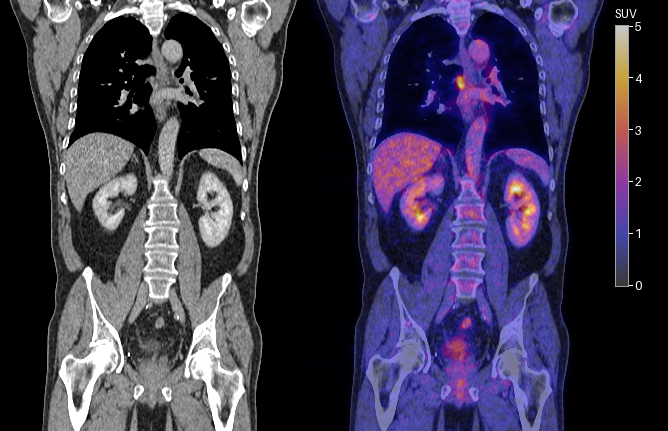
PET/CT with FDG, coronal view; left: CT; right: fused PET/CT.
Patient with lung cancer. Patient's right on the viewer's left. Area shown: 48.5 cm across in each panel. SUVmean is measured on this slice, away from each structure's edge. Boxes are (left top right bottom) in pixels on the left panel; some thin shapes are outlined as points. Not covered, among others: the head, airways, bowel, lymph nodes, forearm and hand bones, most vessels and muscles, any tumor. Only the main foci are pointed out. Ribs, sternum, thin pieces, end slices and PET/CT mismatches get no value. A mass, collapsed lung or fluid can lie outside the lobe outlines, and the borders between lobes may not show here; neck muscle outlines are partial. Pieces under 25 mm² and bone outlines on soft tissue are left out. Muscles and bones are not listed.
The plane lies in the middle of the trunk.
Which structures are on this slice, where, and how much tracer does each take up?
Outlined structures:
- Right adrenal gland: (131 154 137 162)
- Left kidney: (197 172 232 246); SUVmean 2.5
- Right kidney: (92 174 136 229); SUVmean 2.4
- Liver: (65 133 132 209); SUVmean 2.4
- Left lower lobe: (177 69 241 164) and (178 66 184 76); SUVmean 0.4
- Right lower lobe: (68 84 154 153) and (143 66 154 76) and (124 84 130 89); SUVmean 0.4
- Right middle lobe: (94 94 115 106) and (77 107 84 110)
- Left upper lobe: (164 13 229 80); SUVmean 0.4
- Right upper lobe: (77 17 151 108) and (141 66 147 70); SUVmean 0.3
- Spleen: (200 148 242 185); SUVmean 1.7
- Aorta: (157 116 178 175) and (161 41 182 63); SUVmean 1.8
- Left iliac or femoral vein: (169 289 184 321); SUVmean 1.2
- Right iliac or femoral vein: (129 283 146 321); SUVmean 1.1
Increased uptake in or close to the left kidney lies at (204 186 212 192) and (218 208 223 213); highest among them: peak above SUV 5, the top of the scale. On PET there is increased uptake at (110 212 114 220), in or next to the right kidney (peak SUV 4.6 in this picture).
Focal uptake in the chest, near the midline, next to the right lower lobe, at (150 77 156 87): peak above SUV 5, the top of the scale.